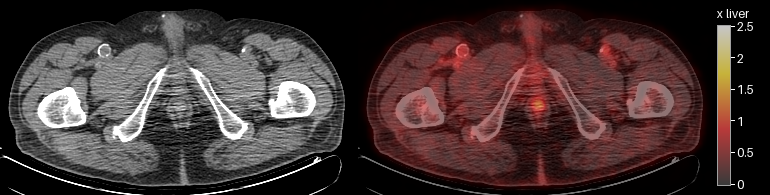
FDG PET/CT, axial slice; CT on the left, PET fused with CT on the right.
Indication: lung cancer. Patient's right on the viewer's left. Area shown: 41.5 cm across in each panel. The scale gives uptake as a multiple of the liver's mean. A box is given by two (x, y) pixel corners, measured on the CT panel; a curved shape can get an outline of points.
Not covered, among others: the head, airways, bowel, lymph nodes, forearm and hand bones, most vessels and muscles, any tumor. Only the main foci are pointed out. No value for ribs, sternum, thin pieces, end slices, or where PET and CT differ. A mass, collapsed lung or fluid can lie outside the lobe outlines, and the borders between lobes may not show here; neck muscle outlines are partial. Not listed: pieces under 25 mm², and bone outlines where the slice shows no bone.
Pelvic level.
| Structure | Location | Uptake |
|---|---|---|
| left gluteus maximus | (206, 126)-(306, 169) | mean uptake 0.3 times the liver's |
| right gluteus maximus | (46, 133)-(156, 172) | mean uptake 0.3 times the liver's |
| left iliopsoas | (272, 77)-(277, 83) | - |
| right iliopsoas | (73, 77)-(84, 90) | - |
| left inferior pubic (ischiopubic) ramus and ischium | outline (190, 69) (200, 72) (208, 80) (218, 99) (246, 124) (246, 129) (239, 138) (229, 138) (222, 132) (213, 106) | mean uptake 0.3 times the liver's |
| right inferior pubic (ischiopubic) ramus and ischium | outline (164, 68) (164, 75) (146, 107) (138, 134) (125, 142) (114, 137) (114, 127) (134, 112) (150, 81) | mean uptake 0.4 times the liver's |
| left femur | (270, 81)-(315, 117) | mean uptake 0.3 times the liver's |
| right femur | (37, 87)-(85, 127) | mean uptake 0.4 times the liver's |